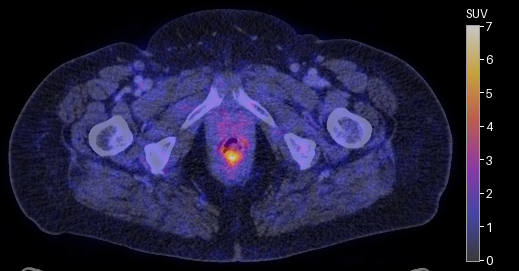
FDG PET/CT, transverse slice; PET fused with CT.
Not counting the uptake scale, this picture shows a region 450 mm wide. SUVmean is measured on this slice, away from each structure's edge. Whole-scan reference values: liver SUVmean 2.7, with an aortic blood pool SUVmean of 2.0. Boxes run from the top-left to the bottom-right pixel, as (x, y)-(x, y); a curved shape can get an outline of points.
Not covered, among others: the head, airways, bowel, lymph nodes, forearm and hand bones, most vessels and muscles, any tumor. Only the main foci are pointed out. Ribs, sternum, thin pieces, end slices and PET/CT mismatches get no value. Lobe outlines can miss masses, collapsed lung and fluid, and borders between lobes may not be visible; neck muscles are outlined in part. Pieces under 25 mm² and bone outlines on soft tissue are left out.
Pelvis.
[{"structure": "left gluteus maximus", "location": "(256, 155)-(389, 234)", "uptake": "mean SUV 0.7"}, {"structure": "right gluteus maximus", "location": "(76, 163)-(212, 234)", "uptake": "mean SUV 0.7"}, {"structure": "left iliopsoas muscle", "location": "(326, 90)-(345, 109)", "uptake": "mean SUV 1.0"}, {"structure": "right iliopsoas muscle", "location": "(115, 103)-(126, 116)"}, {"structure": "left ischium", "location": "(282, 134)-(315, 168)", "uptake": "mean SUV 1.6"}, {"structure": "left pubis", "location": "outline (239, 86) (266, 109) (278, 130) (265, 124) (234, 98) (233, 91)", "uptake": "mean SUV 1.6"}, {"structure": "right ischium", "location": "(144, 137)-(175, 173)", "uptake": "mean SUV 1.2"}, {"structure": "right pubis", "location": "outline (211, 88) (215, 88) (220, 102) (208, 108) (203, 115) (181, 130) (188, 114) (207, 98)"}, {"structure": "left femur", "location": "(327, 108)-(371, 148)", "uptake": "mean SUV 1.1"}, {"structure": "right femur", "location": "(89, 116)-(132, 155)", "uptake": "mean SUV 0.9"}]
Further areas of uptake in the abdomen or pelvis: (222, 148)-(240, 164); SUV up to 6.9 here.